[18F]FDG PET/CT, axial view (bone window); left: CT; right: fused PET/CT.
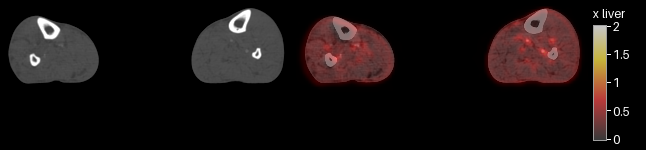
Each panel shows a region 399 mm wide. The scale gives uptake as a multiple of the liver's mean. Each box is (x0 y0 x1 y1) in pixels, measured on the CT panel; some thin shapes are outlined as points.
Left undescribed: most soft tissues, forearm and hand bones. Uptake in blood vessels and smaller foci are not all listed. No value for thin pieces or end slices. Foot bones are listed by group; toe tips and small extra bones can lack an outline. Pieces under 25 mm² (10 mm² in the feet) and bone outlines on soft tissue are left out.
Lower legs.
Left fibula at (251 47 261 58). Right fibula, (29 53 40 66), mean uptake 0.3 times the liver's. Left tibia (228 9 251 33): mean uptake 0.1 times the liver's. The right tibia is at (36 17 60 39), mean uptake 0.2 times the liver's.